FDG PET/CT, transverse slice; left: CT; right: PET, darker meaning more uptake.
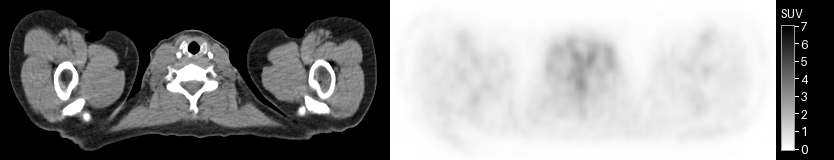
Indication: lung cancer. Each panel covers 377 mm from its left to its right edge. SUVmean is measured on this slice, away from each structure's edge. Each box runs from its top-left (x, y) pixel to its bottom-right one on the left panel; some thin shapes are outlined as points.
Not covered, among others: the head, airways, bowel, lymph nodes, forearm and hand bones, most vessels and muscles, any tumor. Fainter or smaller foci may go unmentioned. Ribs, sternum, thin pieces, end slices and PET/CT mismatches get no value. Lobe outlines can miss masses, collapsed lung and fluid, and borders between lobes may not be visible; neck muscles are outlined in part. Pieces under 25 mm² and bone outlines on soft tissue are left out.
Lower neck.
The left deep back muscles (part) are at (201, 95) to (221, 115), SUVmean about 0.9. Right deep back muscles (part), (164, 96) to (184, 114), SUVmean about 1.1. Left clavicle: (299, 107) to (304, 113). The right clavicle is at (84, 113) to (89, 119). Left humerus, (308, 60) to (335, 100), SUVmean about 0.8. Right humerus, (54, 61) to (77, 101), SUVmean about 0.9. The left scapula is at (305, 95) to (329, 113), SUVmean about 0.8. Right scapula: (61, 99) to (83, 115). The cervical vertebra is at outline (187, 65) (197, 65) (202, 70) (212, 67) (215, 73) (213, 75) (207, 70) (204, 73) (206, 80) (195, 78) (177, 82) (191, 96) (205, 84) (217, 84) (214, 89) (200, 93) (195, 101) (197, 110) (191, 107) (190, 99) (183, 92) (167, 87) (178, 77) (171, 72) (169, 80) (165, 78) (168, 67) (180, 70), SUVmean about 2.3.